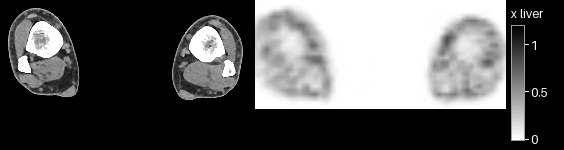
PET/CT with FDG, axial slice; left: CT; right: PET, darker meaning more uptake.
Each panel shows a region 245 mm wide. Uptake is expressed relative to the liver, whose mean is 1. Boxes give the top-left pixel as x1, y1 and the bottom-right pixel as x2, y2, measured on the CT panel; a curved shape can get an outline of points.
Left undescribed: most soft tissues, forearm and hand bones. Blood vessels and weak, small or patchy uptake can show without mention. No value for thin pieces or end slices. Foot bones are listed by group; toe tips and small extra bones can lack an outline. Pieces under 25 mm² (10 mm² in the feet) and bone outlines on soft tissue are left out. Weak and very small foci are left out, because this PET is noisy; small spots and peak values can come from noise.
Lower legs.
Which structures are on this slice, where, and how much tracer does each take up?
Left fibula at x1=223 y1=59 x2=235 y2=77. Right fibula at x1=18 y1=56 x2=30 y2=72. Left tibia, x1=190 y1=26 x2=224 y2=62, mean uptake 0.2 times the liver's. The right tibia is at x1=25 y1=21 x2=63 y2=57, mean uptake 0.3 times the liver's.